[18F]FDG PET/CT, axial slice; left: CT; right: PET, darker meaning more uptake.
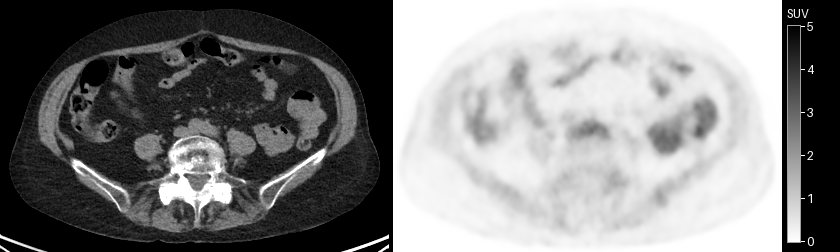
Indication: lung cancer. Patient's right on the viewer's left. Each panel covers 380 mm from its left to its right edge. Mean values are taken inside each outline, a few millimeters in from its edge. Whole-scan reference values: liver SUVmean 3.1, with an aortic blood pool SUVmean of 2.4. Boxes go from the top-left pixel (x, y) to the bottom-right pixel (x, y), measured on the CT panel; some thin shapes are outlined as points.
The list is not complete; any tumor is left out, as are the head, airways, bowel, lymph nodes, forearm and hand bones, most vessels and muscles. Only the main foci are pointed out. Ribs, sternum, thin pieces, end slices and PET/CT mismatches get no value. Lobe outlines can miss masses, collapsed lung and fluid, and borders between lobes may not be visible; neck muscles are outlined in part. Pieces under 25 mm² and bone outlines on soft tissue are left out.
Level of the iliac crests.
Left common iliac artery at (200, 122) to (218, 136). Right common iliac artery at (192, 123) to (199, 129). Left deep back muscles, (204, 202) to (257, 230), SUVmean 0.8. Right deep back muscles, (130, 196) to (190, 230), SUVmean 0.8. The left gluteus medius is at (287, 169) to (313, 190). Right gluteus medius: (76, 175) to (106, 197). Left psoas, (227, 131) to (253, 157), SUVmean 0.9. Right psoas (136, 134) to (161, 161): SUVmean 0.8. Left ilium outline (321, 150) (324, 150) (321, 159) (288, 181) (267, 208) (260, 197) (262, 187): SUVmean 1.4. Right ilium, outline (73, 160) (121, 188) (127, 195) (126, 207) (120, 210) (103, 189) (75, 170), SUVmean 1.2. Vertebrae (parts of two levels) (169, 136) to (219, 162) and outline (193, 160) (217, 162) (228, 175) (244, 182) (235, 183) (229, 189) (222, 187) (219, 192) (223, 201) (209, 198) (200, 208) (197, 221) (193, 206) (184, 197) (168, 196) (170, 189) (164, 190) (159, 183) (151, 182): SUVmean 1.2.